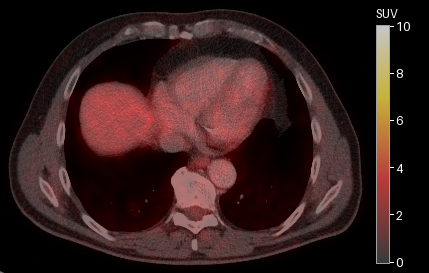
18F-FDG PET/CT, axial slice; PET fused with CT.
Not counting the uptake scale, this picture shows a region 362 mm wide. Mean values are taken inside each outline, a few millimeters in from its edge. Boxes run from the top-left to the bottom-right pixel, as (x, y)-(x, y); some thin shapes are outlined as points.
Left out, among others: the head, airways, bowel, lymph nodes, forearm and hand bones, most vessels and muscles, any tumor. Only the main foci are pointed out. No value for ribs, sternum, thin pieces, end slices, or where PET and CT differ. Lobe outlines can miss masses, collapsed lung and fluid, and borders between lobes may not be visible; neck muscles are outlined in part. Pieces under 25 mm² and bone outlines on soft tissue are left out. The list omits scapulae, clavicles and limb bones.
Lower chest and upper abdomen.
| Structure | Location | Uptake |
|---|---|---|
| liver | (80, 83)-(152, 151) | mean SUV 2.7 |
| lower lobe of the left lung | (220, 115)-(312, 230) | mean SUV 0.5 |
| lower lobe of the right lung | (65, 94)-(186, 231) | mean SUV 0.6 |
| middle lobe of the right lung | (73, 40)-(176, 93) | mean SUV 0.2 |
| upper lobe of the left lung | outline (265, 50) (278, 58) (284, 70) (292, 74) (306, 104) (307, 116) (296, 114) (290, 117) (288, 114) (290, 101) (285, 78) (280, 76) | - |
| heart muscle | outline (245, 58) (259, 61) (269, 75) (266, 102) (258, 123) (246, 139) (235, 145) (220, 145) (214, 140) (235, 134) (250, 119) (262, 85) (259, 69) (255, 65) (242, 67) (226, 96) (207, 120) (206, 134) (200, 131) (197, 114) (214, 87) | mean SUV 1.7 |
| right atrium | (153, 92)-(192, 142) | mean SUV 2.2 |
| left ventricle | (207, 66)-(261, 139) | mean SUV 2.0 |
| right ventricle | (159, 55)-(239, 119) | mean SUV 1.5 |
| aorta | (208, 160)-(236, 188) | mean SUV 1.9 |
| IVC | (159, 134)-(184, 151) | - |
| left paraspinal muscles | (200, 229)-(246, 251) | mean SUV 1.0 |
| right paraspinal muscles | (148, 231)-(189, 251) | mean SUV 0.8 |
| sternum | (169, 31)-(190, 39) | - |
| vertebrae (parts of two levels) | (173, 174)-(215, 208) and (174, 215)-(216, 233) and (193, 240)-(196, 250) | - |
| right ribs | (63, 71)-(78, 98) and (57, 123)-(64, 145) and (60, 169)-(69, 194) and (83, 215)-(113, 239) | - |
| left ribs | (256, 35)-(273, 45) and (297, 76)-(312, 100) and (311, 121)-(319, 142) and (311, 157)-(318, 180) and (277, 205)-(303, 234) and (214, 210)-(224, 224) | - |